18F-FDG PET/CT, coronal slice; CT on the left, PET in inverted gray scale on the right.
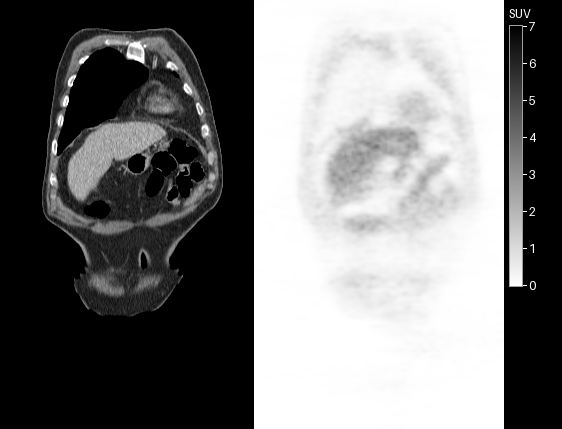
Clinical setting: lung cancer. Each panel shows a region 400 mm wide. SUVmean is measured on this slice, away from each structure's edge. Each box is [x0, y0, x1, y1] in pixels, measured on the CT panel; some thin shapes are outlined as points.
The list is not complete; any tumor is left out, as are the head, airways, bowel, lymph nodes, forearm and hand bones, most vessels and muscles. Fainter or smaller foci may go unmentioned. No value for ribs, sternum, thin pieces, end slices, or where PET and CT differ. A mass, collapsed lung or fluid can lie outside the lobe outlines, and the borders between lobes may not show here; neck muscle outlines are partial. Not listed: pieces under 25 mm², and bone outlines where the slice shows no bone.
The plane lies in the front part of the trunk.
| Structure | Location | Uptake |
|---|---|---|
| liver | [67, 122, 165, 199] | mean SUV 2.3 |
| lower lobe of the right lung | [57, 146, 64, 153] | - |
| middle lobe of the right lung | [58, 82, 139, 145] | mean SUV 0.3 |
| upper lobe of the right lung | [71, 49, 147, 93] | mean SUV 0.2 |
| stomach with its contents | [126, 154, 150, 175] and [158, 142, 169, 151] | mean SUV 0.9 |
| right ventricle | [149, 94, 173, 113] | - |
| sternum | [127, 43, 143, 63] | - |
| right ribs | [79, 56, 87, 63] and [68, 75, 75, 85] and [63, 96, 67, 106] and [58, 116, 62, 125] and [52, 141, 56, 153] and [50, 174, 54, 184] | - |
| left ribs | [168, 62, 176, 68] and [184, 84, 191, 93] and [196, 103, 201, 115] and [202, 126, 207, 132] | - |